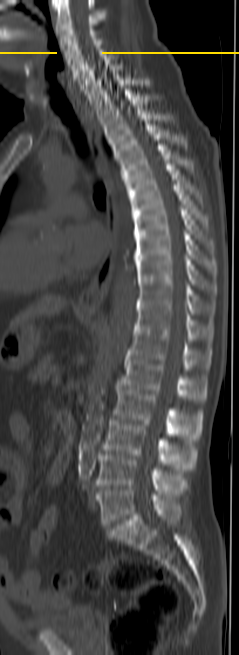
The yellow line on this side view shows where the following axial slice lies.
The line crosses the C4 vertebral body.
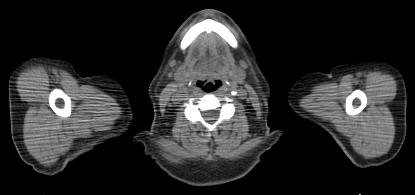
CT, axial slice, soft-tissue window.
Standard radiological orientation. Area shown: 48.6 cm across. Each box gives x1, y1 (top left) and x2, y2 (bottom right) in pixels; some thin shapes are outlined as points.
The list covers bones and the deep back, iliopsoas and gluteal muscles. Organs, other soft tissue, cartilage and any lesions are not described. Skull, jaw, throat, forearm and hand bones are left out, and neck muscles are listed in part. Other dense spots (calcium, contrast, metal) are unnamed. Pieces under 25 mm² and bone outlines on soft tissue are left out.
The C4 vertebra is at x1=198 y1=95 x2=220 y2=109 and x1=185 y1=99 x2=194 y2=115 and x1=222 y1=97 x2=231 y2=101. The part of C5 is at outline 227,105 232,107 232,114 223,118 211,128 208,128 198,119 191,120 187,117 195,108 203,121 212,126 219,119 223,107. The left humerus is at x1=346 y1=90 x2=366 y2=115. Right humerus at x1=49 y1=90 x2=70 y2=116.